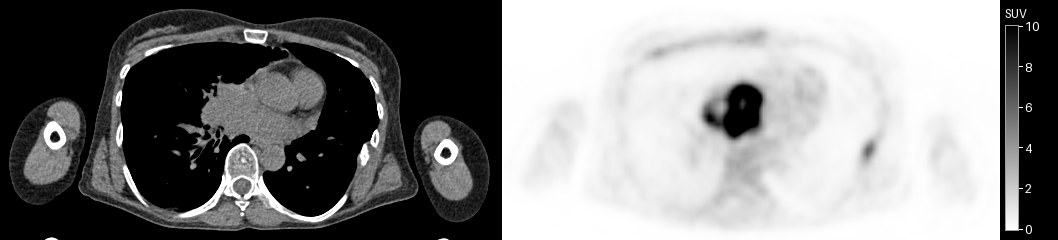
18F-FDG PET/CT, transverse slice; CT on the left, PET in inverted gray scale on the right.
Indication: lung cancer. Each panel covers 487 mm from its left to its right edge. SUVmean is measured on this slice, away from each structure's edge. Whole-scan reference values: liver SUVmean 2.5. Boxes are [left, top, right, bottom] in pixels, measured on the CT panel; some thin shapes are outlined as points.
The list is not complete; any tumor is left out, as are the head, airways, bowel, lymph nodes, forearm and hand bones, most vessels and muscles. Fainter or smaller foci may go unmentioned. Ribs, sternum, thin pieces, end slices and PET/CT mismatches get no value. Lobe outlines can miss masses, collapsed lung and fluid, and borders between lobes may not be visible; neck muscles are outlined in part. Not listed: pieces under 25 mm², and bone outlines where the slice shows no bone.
The slice passes through the chest.
[{"structure": "left lower lobe", "location": "[264, 139, 355, 215]", "uptake": "SUVmean 0.5, well below the liver"}, {"structure": "right lower lobe", "location": "[122, 96, 247, 210]", "uptake": "SUVmean 0.7, well below the liver"}, {"structure": "right middle lobe", "location": "[122, 43, 246, 113]", "uptake": "SUVmean 0.6, well below the liver"}, {"structure": "left upper lobe", "location": "[285, 43, 378, 164]", "uptake": "SUVmean 0.4, well below the liver"}, {"structure": "right upper lobe", "location": "[202, 42, 286, 76]", "uptake": "SUVmean 0.7, well below the liver"}, {"structure": "left atrium", "location": "[230, 108, 295, 139]", "uptake": "SUVmean 6.3, well above the liver"}, {"structure": "right atrium", "location": "[245, 71, 258, 90]"}, {"structure": "aorta", "location": "[257, 74, 292, 108] and [261, 145, 286, 172]", "uptake": "SUVmean 1.9, below the liver"}, {"structure": "junction of the right ventricular outflow tract and the main pulmonary artery", "location": "[293, 69, 321, 107]", "uptake": "SUVmean 1.6, below the liver"}, {"structure": "left deep back muscles", "location": "[247, 202, 280, 222]", "uptake": "SUVmean 1.2"}, {"structure": "right deep back muscles", "location": "[210, 202, 238, 221]", "uptake": "SUVmean 1.3"}, {"structure": "left humerus", "location": "[435, 139, 457, 164]", "uptake": "SUVmean 0.8"}, {"structure": "right humerus", "location": "[44, 121, 65, 149]", "uptake": "SUVmean 1.2"}, {"structure": "sternum", "location": "[243, 29, 267, 43]"}, {"structure": "vertebrae (parts of two levels)", "location": "[225, 143, 267, 204] and [236, 200, 249, 209]", "uptake": "SUVmean 3.0"}, {"structure": "right ribs", "location": "[145, 45, 169, 55] and [120, 65, 129, 78] and [116, 93, 121, 105] and [117, 123, 123, 145] and [124, 166, 147, 205] and outline 223,176 226,183 220,197 213,206 193,215 182,215 196,210 206,203 218,190"}, {"structure": "left ribs", "location": "[338, 54, 358, 67] and [370, 77, 378, 93] and [378, 105, 383, 118] and [371, 129, 378, 147] and [361, 145, 367, 164] and outline 260,177 270,195 297,216 320,216 342,197 346,198 335,212 320,221 294,218 272,207 258,185"}]
Increased uptake in the chest, right of the midline, next to the right lower lobe and the right middle lobe covers [199, 84, 238, 142] (peak above SUV 10, the top of the scale). A focus of increased uptake lies at the edge of a left rib, at [361, 141, 372, 157]; peak SUV 5.9 in this picture.